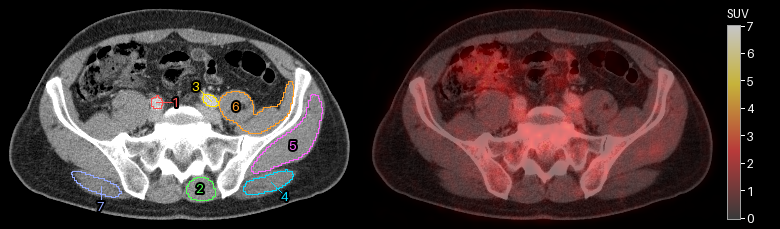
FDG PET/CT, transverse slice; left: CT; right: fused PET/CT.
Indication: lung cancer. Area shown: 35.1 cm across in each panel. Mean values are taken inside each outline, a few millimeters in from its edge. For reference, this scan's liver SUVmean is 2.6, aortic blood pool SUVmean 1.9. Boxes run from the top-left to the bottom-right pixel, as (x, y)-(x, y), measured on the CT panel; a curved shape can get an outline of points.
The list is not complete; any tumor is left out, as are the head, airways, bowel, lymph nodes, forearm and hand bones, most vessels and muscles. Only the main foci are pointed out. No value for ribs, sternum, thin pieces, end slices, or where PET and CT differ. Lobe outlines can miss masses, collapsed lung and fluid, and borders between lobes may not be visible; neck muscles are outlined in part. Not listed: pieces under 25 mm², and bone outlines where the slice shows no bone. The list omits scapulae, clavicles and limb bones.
The slice passes through the pelvis.
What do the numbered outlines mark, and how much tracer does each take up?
1: right iliac artery
2: left deep back muscles, SUVmean about 0.8
3: left iliac artery
4: left gluteus maximus, SUVmean about 0.6
5: left gluteus medius, SUVmean about 1.1
6: left iliopsoas, SUVmean about 0.9
7: right gluteus maximus, SUVmean about 0.6
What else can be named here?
Left iliac vein: (199, 104)-(221, 123)
Right iliac vein: (148, 109)-(159, 120)
Right deep back muscles: (149, 177)-(178, 200); SUVmean about 0.7
Right gluteus medius: outline (43, 112) (112, 164) (113, 176) (92, 173) (60, 156) (46, 137); SUVmean about 0.7
Right iliopsoas: (68, 92)-(147, 137); SUVmean about 1.0
Left hip bone: outline (296, 67) (309, 72) (310, 77) (302, 94) (298, 119) (259, 149) (245, 169) (238, 188) (223, 197) (217, 178) (229, 160) (242, 150) (245, 135) (264, 137) (290, 113); SUVmean about 1.6
Right hip bone: outline (54, 77) (61, 78) (65, 106) (80, 129) (97, 140) (110, 141) (119, 135) (122, 151) (147, 177) (147, 190) (142, 199) (123, 188) (116, 167) (95, 143) (72, 131) (59, 119) (46, 88) (46, 83); SUVmean about 1.6
Sacrum: (119, 121)-(241, 182); SUVmean about 1.9
Vertebra: (166, 106)-(198, 114)